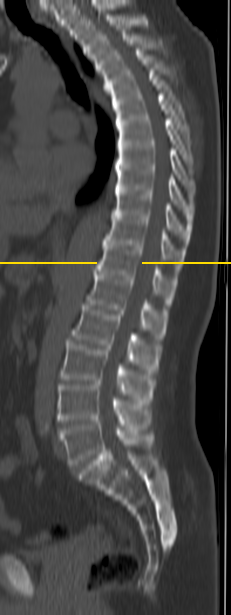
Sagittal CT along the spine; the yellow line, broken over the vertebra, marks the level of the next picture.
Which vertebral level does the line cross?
The line runs through the body of T12.
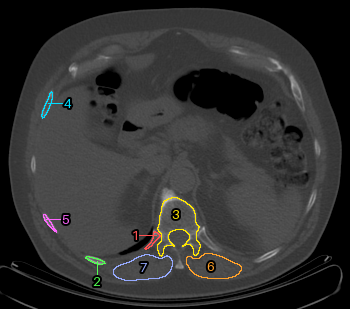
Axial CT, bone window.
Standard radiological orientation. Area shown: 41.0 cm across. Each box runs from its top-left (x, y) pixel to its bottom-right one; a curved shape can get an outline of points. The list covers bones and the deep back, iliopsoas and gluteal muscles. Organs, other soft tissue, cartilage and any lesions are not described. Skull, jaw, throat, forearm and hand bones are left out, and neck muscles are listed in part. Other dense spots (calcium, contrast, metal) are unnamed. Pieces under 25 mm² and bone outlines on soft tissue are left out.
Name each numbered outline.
1: right rib 12
2: right rib 11
3: T12
4: right rib 8
5: right rib 10
6: left paraspinal muscles
7: right paraspinal muscles
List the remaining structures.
Part of T11: (176, 260) to (182, 268)
Left rib 8: (296, 99) to (304, 110)
Left rib 9: (315, 142) to (319, 155)
Left rib 10: (307, 191) to (316, 211)
Left rib 11: (254, 249) to (277, 262)
Left rib 12: (198, 227) to (222, 252)
Right rib 9: (31, 157) to (34, 172)